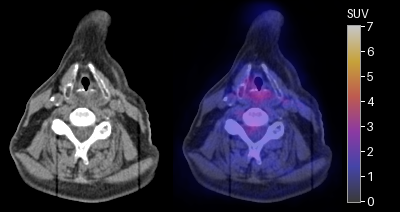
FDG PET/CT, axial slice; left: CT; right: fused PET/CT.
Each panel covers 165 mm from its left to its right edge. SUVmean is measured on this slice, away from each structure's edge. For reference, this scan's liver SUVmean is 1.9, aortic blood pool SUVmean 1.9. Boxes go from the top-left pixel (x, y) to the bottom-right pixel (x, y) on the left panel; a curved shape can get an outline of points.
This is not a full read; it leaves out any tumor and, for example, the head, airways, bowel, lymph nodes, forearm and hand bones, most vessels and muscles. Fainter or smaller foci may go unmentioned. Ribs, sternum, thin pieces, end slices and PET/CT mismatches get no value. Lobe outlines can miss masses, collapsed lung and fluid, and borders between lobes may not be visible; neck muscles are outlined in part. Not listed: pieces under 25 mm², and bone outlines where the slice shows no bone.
Level of the middle cervical spine.
Cervical vertebrae (parts of two levels) (69, 107) to (93, 125) and outline (54, 120) (61, 120) (80, 143) (87, 140) (103, 121) (110, 124) (110, 133) (88, 144) (85, 163) (81, 156) (76, 157) (76, 144) (65, 134) (54, 131): SUVmean 1.6.
A focus of increased uptake lies in the middle of the neck, near the midline, in front of the spine, at (78, 92) to (94, 99); peak SUV 3.0 in this picture.